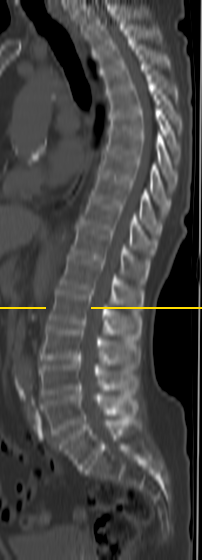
Sagittal CT along the spine; the yellow line, broken over the vertebra, marks the level of the next picture.
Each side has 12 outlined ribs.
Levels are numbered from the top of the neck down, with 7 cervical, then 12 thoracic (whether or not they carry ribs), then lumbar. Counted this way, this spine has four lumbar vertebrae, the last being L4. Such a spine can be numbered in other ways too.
Level: L1.
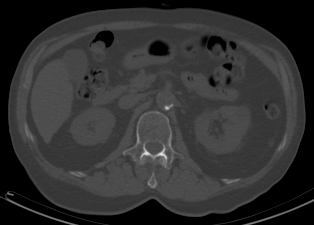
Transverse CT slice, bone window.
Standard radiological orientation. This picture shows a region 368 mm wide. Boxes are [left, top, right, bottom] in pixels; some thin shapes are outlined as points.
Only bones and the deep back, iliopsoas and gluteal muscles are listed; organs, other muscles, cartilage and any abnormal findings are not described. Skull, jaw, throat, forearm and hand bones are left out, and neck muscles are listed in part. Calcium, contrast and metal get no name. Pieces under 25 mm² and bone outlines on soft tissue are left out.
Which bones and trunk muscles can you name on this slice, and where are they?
Structures:
Part of T12: [148, 174, 156, 187] and [159, 159, 164, 164]
L1 vertebra: [123, 112, 180, 168]
Left 10th rib: [279, 136, 285, 150]
Left 11th rib: [222, 179, 238, 183]
Right 10th rib: [25, 125, 32, 141]
Right 11th rib: [70, 172, 85, 177]
Left deep back muscles: [159, 162, 214, 199]
Right deep back muscles: [88, 162, 146, 194]
Left psoas: [178, 136, 183, 148]
Right psoas: [123, 129, 130, 145]